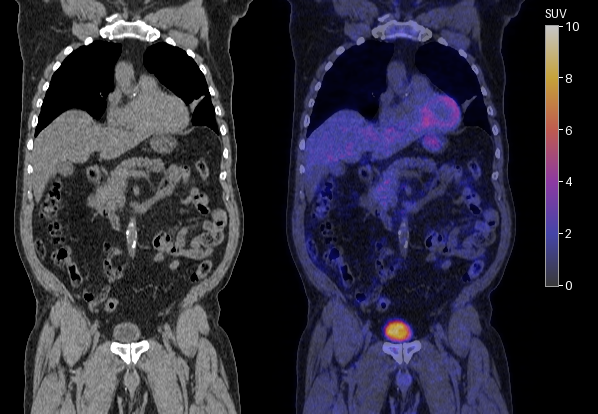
PET/CT with FDG, coronal slice; left: CT; right: fused PET/CT.
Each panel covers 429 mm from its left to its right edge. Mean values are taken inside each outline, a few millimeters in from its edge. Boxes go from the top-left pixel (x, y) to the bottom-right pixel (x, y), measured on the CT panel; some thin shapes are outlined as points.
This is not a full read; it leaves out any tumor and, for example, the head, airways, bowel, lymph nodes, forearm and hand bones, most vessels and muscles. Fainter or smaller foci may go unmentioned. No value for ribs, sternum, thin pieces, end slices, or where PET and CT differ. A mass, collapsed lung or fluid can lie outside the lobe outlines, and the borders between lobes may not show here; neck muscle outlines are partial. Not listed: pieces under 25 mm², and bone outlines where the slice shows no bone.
The plane lies in the middle of the trunk.
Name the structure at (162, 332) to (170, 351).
Left femoral vein.
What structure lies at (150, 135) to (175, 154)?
Stomach, SUVmean about 2.3.
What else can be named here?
Right middle lobe: (51, 75) to (112, 119); SUVmean about 0.4
Right iliopsoas: (61, 305) to (88, 364); SUVmean about 1.0
Right upper lobe: (53, 41) to (119, 85); SUVmean about 0.4
Right external iliac or femoral vein: (92, 332) to (99, 347)
Left iliopsoas: (175, 307) to (203, 355); SUVmean about 0.9
Right lower lobe: (35, 84) to (84, 136); SUVmean about 0.4
Aorta: (115, 62) to (133, 93) and (126, 219) to (135, 254); SUVmean about 1.0
Left pubic bone: (131, 341) to (147, 362); SUVmean about 1.6
Right external iliac or femoral artery: (90, 324) to (95, 334)
Right pubic bone: (111, 343) to (129, 362); SUVmean about 1.8
Right clavicle: (107, 15) to (116, 21)
Right atrium: (106, 86) to (128, 126); SUVmean about 1.2
Gallbladder: (56, 161) to (72, 175); SUVmean about 1.5
Right ribs: (85, 37) to (91, 44) and (65, 47) to (72, 53) and (54, 62) to (59, 70) and (43, 82) to (48, 91) and (37, 99) to (41, 106) and (32, 116) to (37, 126) and (27, 140) to (31, 149) and (27, 165) to (31, 171)
Portal and splenic vein: (120, 170) to (146, 177)
Left lower lobe: (193, 97) to (216, 132); SUVmean about 0.3
Myocardium: (148, 94) to (189, 132); SUVmean about 3.0
Left external iliac or femoral artery: (164, 324) to (171, 338)
Urinary bladder: (113, 322) to (139, 342); peak SUV 9.0 in this picture
Left ribs: (165, 37) to (174, 46) and (186, 51) to (193, 57) and (199, 66) to (205, 74) and (209, 86) to (213, 95) and (215, 107) to (220, 115) and (220, 126) to (225, 134) and (223, 150) to (227, 158) and (220, 172) to (225, 179)
Right ventricle: (123, 82) to (161, 132); SUVmean about 1.5
Left upper lobe: (144, 43) to (208, 104); SUVmean about 0.5
Pulmonary artery: (139, 75) to (153, 81)
Pancreas: outline (132, 157) (158, 159) (163, 163) (163, 169) (161, 171) (147, 171) (144, 168) (134, 168) (120, 171) (120, 177) (124, 178) (124, 201) (120, 207) (111, 209) (101, 201) (99, 196) (100, 187) (106, 183) (110, 172) (115, 167) (122, 161); SUVmean about 1.8
Left ventricle: (158, 99) to (184, 128); SUVmean about 2.3
Liver: (32, 111) to (147, 201); SUVmean about 2.0